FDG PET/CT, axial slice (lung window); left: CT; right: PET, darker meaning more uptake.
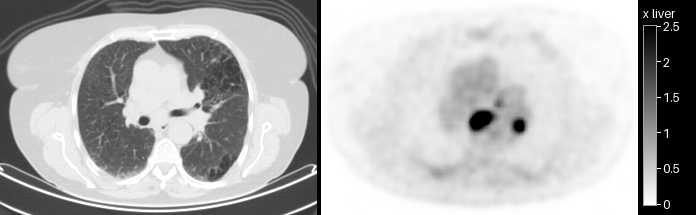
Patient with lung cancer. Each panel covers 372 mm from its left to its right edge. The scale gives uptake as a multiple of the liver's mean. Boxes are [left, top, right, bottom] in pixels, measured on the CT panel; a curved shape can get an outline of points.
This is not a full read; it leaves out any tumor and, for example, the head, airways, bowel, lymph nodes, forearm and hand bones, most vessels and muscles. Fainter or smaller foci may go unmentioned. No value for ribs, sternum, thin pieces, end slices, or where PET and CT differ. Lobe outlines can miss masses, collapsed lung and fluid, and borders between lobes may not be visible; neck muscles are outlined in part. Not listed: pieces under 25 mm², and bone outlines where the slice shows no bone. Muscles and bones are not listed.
Chest.
| Structure | Location | Uptake |
|---|---|---|
| left lower lobe | [181, 121, 246, 180] | mean uptake 0.3 times the liver's |
| right lower lobe | [107, 128, 155, 172] | - |
| left upper lobe | [158, 36, 248, 123] | mean uptake 0.3 times the liver's |
| right upper lobe | [77, 39, 155, 166] | mean uptake 0.3 times the liver's |
| aorta | [134, 60, 158, 86] and [168, 119, 192, 143] | mean uptake 0.8 times the liver's |
| pulmonary artery | [132, 65, 185, 113] and [197, 113, 205, 124] | mean uptake 0.8 times the liver's |
Focal uptake in the chest, near the midline, next to the right lower lobe and the aorta, at [147, 110, 174, 131]: peak above 2.5 times the liver's mean, the top of the scale. A focus of increased uptake lies in the chest, left of the midline, next to the aorta and the pulmonary artery, at [191, 119, 204, 133]; peak above 2.5 times the liver's mean, the top of the scale.